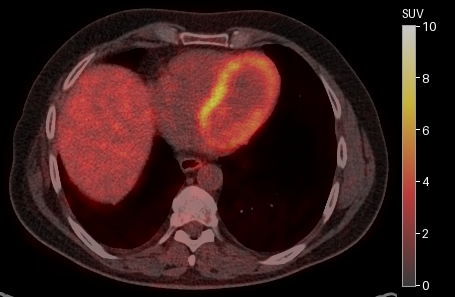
PET/CT with FDG, axial view; PET fused with CT.
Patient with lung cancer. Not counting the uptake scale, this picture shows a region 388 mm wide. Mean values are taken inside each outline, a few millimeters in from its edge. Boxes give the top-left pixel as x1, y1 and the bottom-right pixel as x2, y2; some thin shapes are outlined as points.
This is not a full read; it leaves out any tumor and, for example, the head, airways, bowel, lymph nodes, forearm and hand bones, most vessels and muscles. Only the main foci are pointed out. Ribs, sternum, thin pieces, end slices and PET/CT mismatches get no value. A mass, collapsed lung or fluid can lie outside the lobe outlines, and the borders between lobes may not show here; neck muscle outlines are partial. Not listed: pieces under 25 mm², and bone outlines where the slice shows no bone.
Lower chest and upper abdomen.
[{"structure": "liver", "location": "x1=57 y1=66 x2=153 y2=201", "uptake": "SUVmean 2.9"}, {"structure": "left lower lobe", "location": "x1=218 y1=128 x2=336 y2=250", "uptake": "SUVmean 0.4, well below the liver"}, {"structure": "right lower lobe", "location": "x1=58 y1=140 x2=183 y2=248", "uptake": "SUVmean 0.6, well below the liver"}, {"structure": "right middle lobe", "location": "x1=114 y1=49 x2=142 y2=65"}, {"structure": "left upper lobe", "location": "x1=249 y1=45 x2=334 y2=145", "uptake": "SUVmean 0.3, well below the liver"}, {"structure": "myocardium", "location": "outline 251,52 260,52 273,60 280,74 279,98 267,121 250,141 239,147 224,148 220,143 247,131 268,101 274,82 268,66 257,59 241,65 205,115 202,125 198,121 198,108 218,75", "uptake": "SUVmean 5.0, above the liver"}, {"structure": "left atrium", "location": "x1=194 y1=126 x2=219 y2=148"}, {"structure": "right atrium", "location": "x1=152 y1=92 x2=196 y2=145", "uptake": "SUVmean 1.6, below the liver"}, {"structure": "left ventricle", "location": "x1=203 y1=60 x2=273 y2=142", "uptake": "SUVmean 2.8, similar to the liver"}, {"structure": "right ventricle", "location": "x1=158 y1=49 x2=245 y2=113", "uptake": "SUVmean 2.1, below the liver"}, {"structure": "aorta", "location": "x1=197 y1=165 x2=222 y2=190", "uptake": "SUVmean 1.5, below the liver"}, {"structure": "inferior vena cava", "location": "x1=174 y1=137 x2=190 y2=148"}, {"structure": "left deep back muscles", "location": "x1=198 y1=245 x2=247 y2=273", "uptake": "SUVmean 1.0"}, {"structure": "right deep back muscles", "location": "x1=141 y1=243 x2=187 y2=268", "uptake": "SUVmean 1.1"}, {"structure": "sternum", "location": "x1=181 y1=32 x2=228 y2=45"}, {"structure": "vertebrae (parts of three levels)", "location": "x1=174 y1=186 x2=216 y2=225 and x1=203 y1=229 x2=211 y2=235 and x1=175 y1=234 x2=213 y2=250 and x1=189 y1=256 x2=194 y2=264", "uptake": "SUVmean 1.5"}, {"structure": "right ribs", "location": "x1=63 y1=54 x2=93 y2=90 and x1=46 y1=106 x2=54 y2=139 and x1=51 y1=155 x2=60 y2=193 and x1=159 y1=219 x2=175 y2=242 and outline 71,220 107,254 116,258 106,258 92,250 77,235"}, {"structure": "left ribs", "location": "x1=323 y1=80 x2=339 y2=118 and x1=337 y1=139 x2=345 y2=168 and x1=323 y1=183 x2=337 y2=222 and x1=213 y1=219 x2=216 y2=230 and outline 300,245 302,245 302,248 288,261 278,262 277,264 260,262"}]